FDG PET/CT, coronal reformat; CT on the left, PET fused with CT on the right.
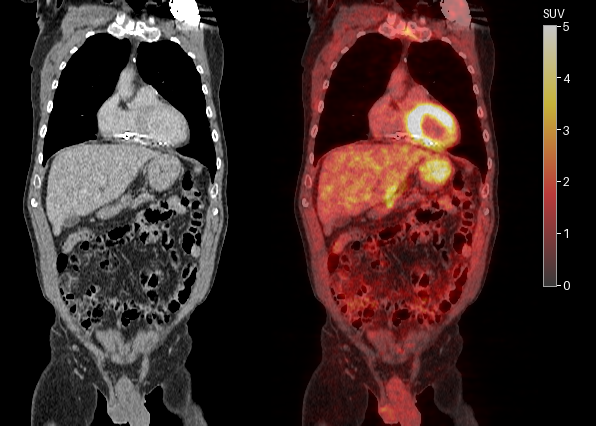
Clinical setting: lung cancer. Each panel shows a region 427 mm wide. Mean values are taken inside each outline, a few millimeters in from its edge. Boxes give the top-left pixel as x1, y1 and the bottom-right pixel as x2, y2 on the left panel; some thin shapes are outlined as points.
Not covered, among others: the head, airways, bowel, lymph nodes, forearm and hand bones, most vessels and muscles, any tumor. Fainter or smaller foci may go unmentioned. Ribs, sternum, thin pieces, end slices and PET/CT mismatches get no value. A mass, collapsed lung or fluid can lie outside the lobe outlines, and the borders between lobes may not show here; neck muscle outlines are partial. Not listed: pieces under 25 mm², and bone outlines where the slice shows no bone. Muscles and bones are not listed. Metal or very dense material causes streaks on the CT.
The plane lies in the front part of the trunk.
The gallbladder is at x1=62 y1=214 x2=78 y2=226, SUVmean about 1.1. The liver is at x1=46 y1=145 x2=158 y2=234, SUVmean about 2.2. Left lower lobe x1=178 y1=141 x2=215 y2=179: SUVmean about 0.3. The right lower lobe is at outline 69,135 92,135 94,138 87,138 74,144 62,145 43,162 45,141 57,139 58,137 68,137, SUVmean about 0.3. Right middle lobe x1=45 y1=92 x2=110 y2=140: SUVmean about 0.3. Left upper lobe x1=137 y1=41 x2=210 y2=142: SUVmean about 0.3. Right upper lobe, x1=55 y1=34 x2=129 y2=95, SUVmean about 0.3. Pancreas x1=130 y1=191 x2=153 y2=207: SUVmean about 1.4. Stomach, x1=146 y1=154 x2=179 y2=190 and x1=100 y1=191 x2=133 y2=217, SUVmean about 3.1. The myocardium is at x1=138 y1=101 x2=190 y2=145, over SUV 5, where the scale ends. Right atrium x1=97 y1=94 x2=121 y2=138: SUVmean about 1.6. Left ventricle x1=151 y1=109 x2=183 y2=140: SUVmean about 3.1. Right ventricle x1=115 y1=92 x2=157 y2=144: SUVmean about 1.8. Aorta x1=118 y1=71 x2=131 y2=97: SUVmean about 1.3. The portal and splenic vein is at x1=100 y1=180 x2=104 y2=185. Pulmonary artery: x1=140 y1=86 x2=152 y2=91.